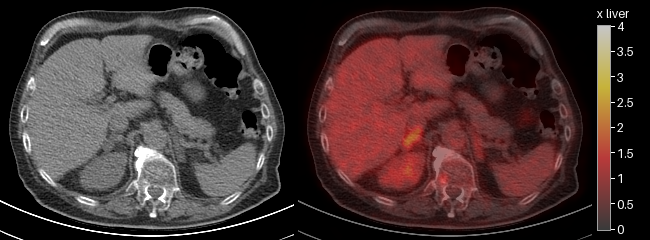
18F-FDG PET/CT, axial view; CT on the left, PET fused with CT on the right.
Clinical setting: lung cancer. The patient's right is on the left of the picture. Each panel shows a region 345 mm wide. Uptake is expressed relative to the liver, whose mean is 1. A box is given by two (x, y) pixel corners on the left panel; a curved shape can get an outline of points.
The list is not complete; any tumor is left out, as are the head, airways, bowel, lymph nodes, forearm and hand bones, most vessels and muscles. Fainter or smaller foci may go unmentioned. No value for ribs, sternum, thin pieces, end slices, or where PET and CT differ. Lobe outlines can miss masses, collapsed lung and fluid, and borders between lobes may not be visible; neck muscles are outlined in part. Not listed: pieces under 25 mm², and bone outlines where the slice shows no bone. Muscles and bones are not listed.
Abdomen.
[{"structure": "right adrenal gland", "location": "(106, 134)-(123, 143)"}, {"structure": "right kidney", "location": "(80, 153)-(126, 188)", "uptake": "mean uptake 1.3 times the liver's"}, {"structure": "liver", "location": "(28, 35)-(154, 179)", "uptake": "mean uptake on this slice 1.0 times the whole liver's mean"}, {"structure": "pancreas", "location": "(161, 93)-(214, 136)", "uptake": "mean uptake 0.6 times the liver's"}, {"structure": "spleen", "location": "(194, 142)-(256, 195)", "uptake": "mean uptake 0.8 times the liver's"}, {"structure": "stomach", "location": "(146, 41)-(175, 80) and (182, 80)-(205, 100)", "uptake": "mean uptake 0.4 times the liver's"}, {"structure": "aorta", "location": "(143, 125)-(167, 148)", "uptake": "mean uptake 0.8 times the liver's"}, {"structure": "inferior vena cava", "location": "(110, 116)-(128, 130)", "uptake": "mean uptake 1.0 times the liver's"}, {"structure": "portal and splenic vein", "location": "(92, 95)-(115, 108)"}]
There is a focus of increased uptake in the right adrenal gland (peak uptake 2.1 times the liver's mean), at (109, 136)-(115, 142).